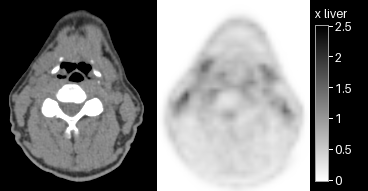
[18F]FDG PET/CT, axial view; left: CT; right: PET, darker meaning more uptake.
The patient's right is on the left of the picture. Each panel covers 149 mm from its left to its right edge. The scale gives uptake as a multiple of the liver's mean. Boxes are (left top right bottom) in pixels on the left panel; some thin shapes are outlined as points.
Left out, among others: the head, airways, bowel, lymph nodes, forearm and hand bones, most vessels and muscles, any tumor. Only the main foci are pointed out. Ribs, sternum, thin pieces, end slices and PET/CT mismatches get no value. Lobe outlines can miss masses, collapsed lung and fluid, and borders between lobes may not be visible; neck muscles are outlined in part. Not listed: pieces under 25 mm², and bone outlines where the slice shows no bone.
The slice passes through the middle of the neck.
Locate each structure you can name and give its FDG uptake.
Structures:
- Cervical vertebrae (parts of two levels): (59 84 84 102) and (57 95 64 100) and outline 48,98 55,101 60,111 70,118 75,117 93,98 100,101 101,111 79,117 75,123 78,132 71,131 67,137 67,121 55,114 44,114 44,103; mean uptake 0.6 times the liver's
There is a focus of increased uptake in the middle of the neck, far right of the midline (peak uptake 1.7 times the liver's mean), at (24 92 31 102).